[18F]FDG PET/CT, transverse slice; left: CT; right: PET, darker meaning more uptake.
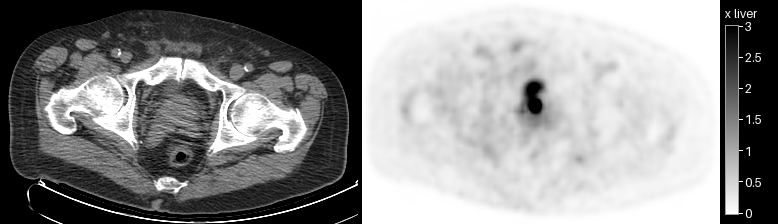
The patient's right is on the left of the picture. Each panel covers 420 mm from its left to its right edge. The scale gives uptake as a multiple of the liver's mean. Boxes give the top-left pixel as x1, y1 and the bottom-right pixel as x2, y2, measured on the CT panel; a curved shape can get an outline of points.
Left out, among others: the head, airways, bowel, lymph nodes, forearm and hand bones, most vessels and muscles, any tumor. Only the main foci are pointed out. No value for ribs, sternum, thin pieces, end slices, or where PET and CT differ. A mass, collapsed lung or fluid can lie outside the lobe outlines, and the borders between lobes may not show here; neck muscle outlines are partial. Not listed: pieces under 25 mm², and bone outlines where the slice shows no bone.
Pelvis.
Urinary bladder at x1=166 y1=84 x2=177 y2=92. The left femoral artery is at x1=243 y1=63 x2=253 y2=72. The right femoral artery is at x1=111 y1=49 x2=120 y2=57. The left femoral vein is at x1=229 y1=65 x2=243 y2=79. Right femoral vein at x1=120 y1=52 x2=131 y2=63. The left gluteus maximus is at x1=183 y1=154 x2=299 y2=197, mean uptake 0.3 times the liver's. The right gluteus maximus is at outline 46,131 86,142 121,158 146,178 147,189 144,192 135,192 95,170 48,153 41,144 42,134, mean uptake 0.4 times the liver's. The left iliopsoas is at x1=250 y1=73 x2=284 y2=102, mean uptake 0.3 times the liver's. Right iliopsoas x1=81 y1=53 x2=110 y2=69: mean uptake 0.4 times the liver's. The left hip bone is at outline 186,60 202,64 214,77 244,90 240,98 229,103 226,118 254,136 254,140 215,152 209,150 217,137 222,98 195,79 183,76, mean uptake 0.4 times the liver's. The right hip bone is at outline 162,58 180,60 178,76 167,77 154,84 143,83 135,89 131,118 135,142 132,145 95,122 96,118 119,110 127,103 128,92 118,76 148,69, mean uptake 0.7 times the liver's. Sacrum: x1=155 y1=178 x2=186 y2=191. Left femur x1=231 y1=92 x2=306 y2=151: mean uptake 0.3 times the liver's. The right femur is at x1=45 y1=75 x2=123 y2=133, mean uptake 0.5 times the liver's.
Increased uptake in or close to the urinary bladder lies at x1=163 y1=81 x2=180 y2=114; peak above 3 times the liver's mean, the top of the scale.